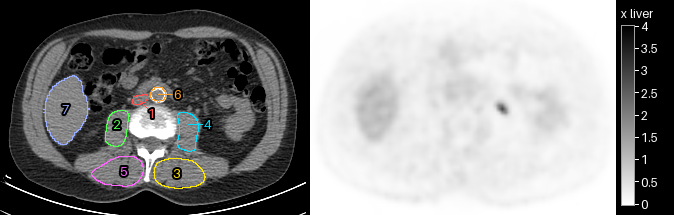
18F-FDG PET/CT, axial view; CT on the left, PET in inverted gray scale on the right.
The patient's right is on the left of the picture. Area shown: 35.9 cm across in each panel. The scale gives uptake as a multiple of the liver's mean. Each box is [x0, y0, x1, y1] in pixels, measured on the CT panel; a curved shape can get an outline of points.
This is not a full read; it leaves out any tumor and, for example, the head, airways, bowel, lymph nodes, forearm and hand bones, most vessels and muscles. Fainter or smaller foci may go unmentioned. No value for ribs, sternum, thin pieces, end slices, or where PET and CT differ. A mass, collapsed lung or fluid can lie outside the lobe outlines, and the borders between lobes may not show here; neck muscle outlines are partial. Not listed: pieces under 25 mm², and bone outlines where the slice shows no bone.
The slice passes through the abdomen.
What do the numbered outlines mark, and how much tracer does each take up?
1: inferior vena cava
2: right psoas, mean uptake 0.3 times the liver's
3: left deep back muscles, mean uptake 0.3 times the liver's
4: left psoas, mean uptake 0.2 times the liver's
5: right deep back muscles, mean uptake 0.3 times the liver's
6: aorta
7: liver, here 1.0 times the whole liver's mean
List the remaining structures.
Vertebra: [130, 110, 174, 139] and outline 138,149 144,149 149,154 156,150 163,151 161,156 154,159 147,181 144,179 146,175 146,161 138,154
There is increased uptake outside the named organs at [189, 105, 194, 111] (peak uptake 2.8 times the liver's mean).